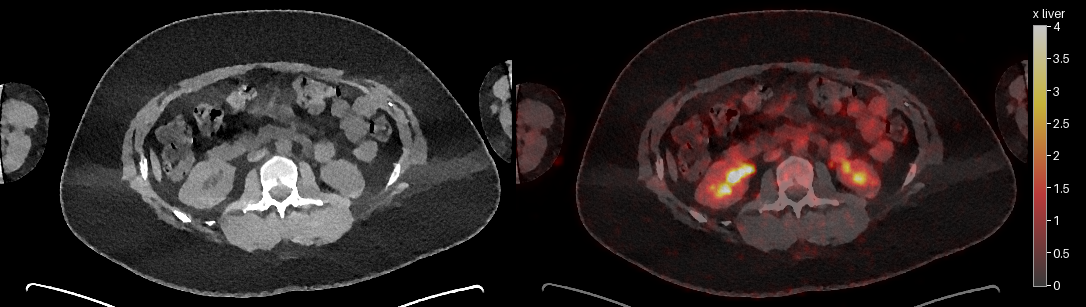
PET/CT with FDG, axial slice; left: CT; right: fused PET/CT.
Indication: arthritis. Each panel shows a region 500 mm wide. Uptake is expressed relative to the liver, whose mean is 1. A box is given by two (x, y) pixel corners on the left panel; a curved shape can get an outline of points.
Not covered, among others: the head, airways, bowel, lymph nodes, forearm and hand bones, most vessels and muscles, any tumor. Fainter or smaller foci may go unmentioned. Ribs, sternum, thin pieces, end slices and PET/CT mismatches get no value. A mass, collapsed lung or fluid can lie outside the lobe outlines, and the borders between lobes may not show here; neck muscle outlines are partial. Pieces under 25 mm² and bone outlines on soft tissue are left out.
The slice passes through the abdomen.
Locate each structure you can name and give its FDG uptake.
Left kidney (321, 159)-(363, 195): mean uptake 1.8 times the liver's. Right kidney (179, 159)-(234, 208): mean uptake 1.9 times the liver's. Liver at (150, 155)-(158, 175). The pancreas is at (238, 135)-(251, 146). The aorta is at (275, 139)-(292, 154). Inferior vena cava: (249, 149)-(266, 160). The left deep back muscles are at (288, 205)-(348, 243), mean uptake 0.2 times the liver's. Right deep back muscles, (223, 213)-(279, 247), mean uptake 0.1 times the liver's. Left psoas, (298, 164)-(317, 193), mean uptake 0.1 times the liver's. Right psoas (244, 170)-(259, 199): mean uptake 0.2 times the liver's. Vertebra outline (278, 155) (295, 162) (298, 170) (295, 194) (311, 201) (301, 203) (296, 200) (294, 204) (288, 204) (283, 220) (274, 204) (268, 208) (242, 211) (264, 198) (259, 172) (262, 164): mean uptake 0.7 times the liver's. The right ribs are at (140, 157)-(146, 178) and (174, 211)-(190, 221). The left rib is at (388, 164)-(399, 184).
On PET there is increased uptake at (326, 161)-(334, 172) and (336, 172)-(350, 184), in or next to the left kidney (brightest of these: peak uptake 3.6 times the liver's mean). Increased uptake in or close to the right kidney lies at (194, 163)-(238, 197); peak above 4 times the liver's mean, the top of the scale.